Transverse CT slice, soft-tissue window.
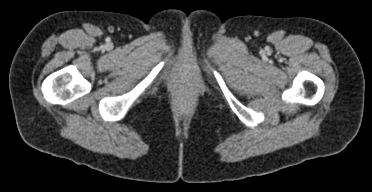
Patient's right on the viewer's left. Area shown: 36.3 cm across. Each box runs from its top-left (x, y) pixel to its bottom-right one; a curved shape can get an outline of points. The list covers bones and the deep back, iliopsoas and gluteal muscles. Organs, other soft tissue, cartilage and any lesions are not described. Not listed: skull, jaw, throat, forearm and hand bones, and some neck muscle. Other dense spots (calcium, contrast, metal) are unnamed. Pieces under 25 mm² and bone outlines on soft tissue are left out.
Pelvis.
Left ischiopubic ramus and ischium: outline (213, 71) (222, 77) (226, 89) (238, 102) (256, 113) (262, 113) (262, 121) (252, 127) (241, 121) (230, 107). The right ischiopubic ramus and ischium are at outline (161, 62) (159, 72) (135, 97) (122, 118) (112, 121) (103, 118) (99, 112) (101, 100) (129, 93). Left femur at (282, 71) to (324, 105). Right femur at (41, 65) to (89, 104). Left gluteus maximus: (220, 116) to (319, 161). Right gluteus maximus at (56, 114) to (145, 156). Right iliopsoas muscle at (76, 56) to (89, 70).